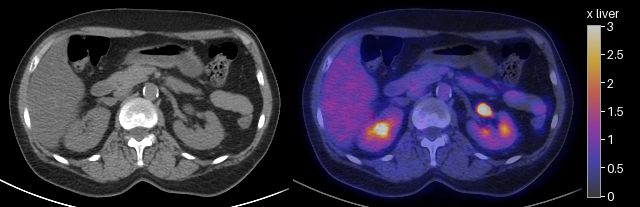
PET/CT with FDG, axial slice; left: CT; right: fused PET/CT.
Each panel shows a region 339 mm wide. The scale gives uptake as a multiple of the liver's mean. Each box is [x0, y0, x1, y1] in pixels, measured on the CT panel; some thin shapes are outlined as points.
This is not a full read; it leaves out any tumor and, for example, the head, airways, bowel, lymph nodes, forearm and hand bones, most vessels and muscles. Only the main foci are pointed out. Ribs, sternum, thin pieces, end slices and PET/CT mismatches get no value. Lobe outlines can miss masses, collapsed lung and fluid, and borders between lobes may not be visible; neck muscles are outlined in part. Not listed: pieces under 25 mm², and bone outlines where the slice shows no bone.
The slice passes through the abdomen.
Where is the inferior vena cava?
At [114, 86, 130, 97].
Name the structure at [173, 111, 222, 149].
Left kidney, mean uptake 1.3 times the liver's.
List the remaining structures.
Liver: [28, 39, 85, 148]; here 1.0 times the whole liver's mean
Left ribs: [257, 71, 263, 84] and [259, 115, 264, 127] and [182, 153, 194, 158] and [213, 156, 227, 163]
Right ribs: [30, 57, 37, 70] and [25, 109, 29, 126] and [53, 154, 66, 163] and [88, 155, 99, 160]
Vertebra: [120, 105, 156, 129] and outline 146,138 149,139 150,144 142,149 142,163 140,165 138,164 136,149 128,143 131,139 140,142
Right deep back muscles: [86, 146, 135, 180]; mean uptake 0.5 times the liver's
Stomach: [124, 43, 203, 76]; mean uptake 0.2 times the liver's
Aorta: [142, 82, 158, 99]; mean uptake 0.8 times the liver's
Left deep back muscles: [145, 142, 191, 178]; mean uptake 0.4 times the liver's
Right kidney: [64, 107, 109, 151]; mean uptake 1.7 times the liver's
Pancreas: [109, 65, 146, 88]; mean uptake 0.7 times the liver's
On PET there is increased uptake at [184, 103, 198, 116] and [208, 126, 214, 133], in or next to the left kidney (highest among them: peak above 3 times the liver's mean, the top of the scale). On PET there is increased uptake at [75, 122, 95, 136], in or next to the right kidney (peak above 3 times the liver's mean, the top of the scale).